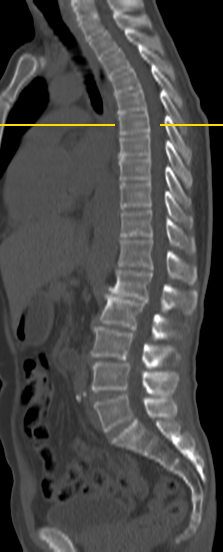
The yellow line on this side view shows where the following axial slice lies.
The line runs through the body of T7.
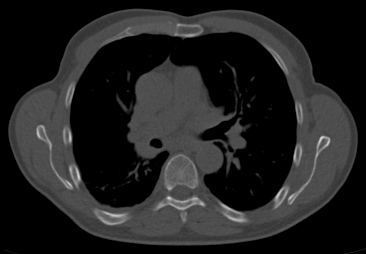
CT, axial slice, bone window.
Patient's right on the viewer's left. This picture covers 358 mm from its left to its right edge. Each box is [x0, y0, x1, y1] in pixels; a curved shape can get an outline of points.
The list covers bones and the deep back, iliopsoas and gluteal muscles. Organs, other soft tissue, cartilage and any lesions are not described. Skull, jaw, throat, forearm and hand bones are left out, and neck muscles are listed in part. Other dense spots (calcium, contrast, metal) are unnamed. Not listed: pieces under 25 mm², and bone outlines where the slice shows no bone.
Part of T6: [180, 212, 186, 220]. The T7 vertebra is at [164, 155, 197, 191] and [152, 195, 205, 211]. The left 3rd rib is at [264, 45, 288, 74]. Left 4th rib: [295, 102, 302, 123]. Left 5th rib at [294, 144, 300, 166]. Left 6th rib: [272, 187, 288, 209]. Left 7th rib at [215, 201, 246, 221]. Right 3rd rib: [101, 27, 131, 44]. Right 4th rib at [66, 84, 74, 108]. Right 5th rib: [63, 127, 71, 144]. Right 6th rib: [69, 165, 80, 188]. Right 7th rib at [95, 210, 131, 225]. The sternum is at [173, 23, 202, 36]. The left scapula is at outline 323,135 327,136 330,141 318,154 309,182 294,200 288,203 288,196 309,178 313,168 316,145. Right scapula at outline 39,125 44,127 51,142 53,166 63,178 71,182 73,186 71,189 64,185 51,167 49,148 36,134 36,128. The left deep back muscles are at [189, 209, 220, 228]. Right deep back muscles at [141, 209, 179, 229].